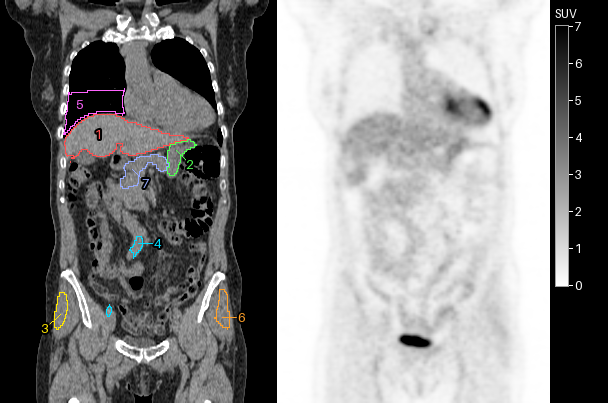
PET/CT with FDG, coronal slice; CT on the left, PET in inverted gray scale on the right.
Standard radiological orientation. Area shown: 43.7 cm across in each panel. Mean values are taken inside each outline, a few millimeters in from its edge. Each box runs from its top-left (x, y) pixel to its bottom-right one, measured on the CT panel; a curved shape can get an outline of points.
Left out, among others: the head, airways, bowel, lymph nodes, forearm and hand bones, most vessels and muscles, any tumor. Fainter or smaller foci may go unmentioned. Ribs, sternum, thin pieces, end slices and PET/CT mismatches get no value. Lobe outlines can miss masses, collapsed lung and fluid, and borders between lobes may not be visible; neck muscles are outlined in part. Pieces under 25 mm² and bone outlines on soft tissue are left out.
The plane lies in the front part of the trunk.
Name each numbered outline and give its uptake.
1: liver, mean SUV 2.5
2: stomach with its contents, mean SUV 2.6, similar to the liver
3: right gluteus medius, mean SUV 0.7
4: right iliac or femoral artery, mean SUV 1.8, below the liver
5: middle lobe of the right lung, mean SUV 0.6, well below the liver
6: left gluteus medius, mean SUV 1.2
7: pancreas, mean SUV 1.9, below the liver
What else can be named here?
Bladder: (123, 336) to (154, 348); peak above the display maximum of SUV 7
Gallbladder: (76, 150) to (94, 164); mean SUV 1.9, below the liver
Upper lobe of the left lung: (151, 37) to (215, 108) and (217, 129) to (221, 140); mean SUV 0.4, well below the liver
Upper lobe of the right lung: (68, 41) to (124, 93); mean SUV 0.4, well below the liver
Heart muscle: (164, 94) to (213, 128); mean SUV 4.4, above the liver
Right atrium: (123, 88) to (152, 121); mean SUV 1.9, below the liver
Left ventricle: (187, 101) to (208, 125); mean SUV 3.2, above the liver
Right ventricle: (152, 107) to (192, 130); mean SUV 2.0, below the liver
Aorta: (126, 45) to (161, 102) and (122, 210) to (140, 233); mean SUV 1.8, below the liver
Left external iliac artery: (173, 307) to (180, 316)
Left external iliac or femoral vein: (171, 315) to (177, 333)
Right external iliac or femoral vein: (108, 311) to (114, 329)
Right ventricular outflow tract where it becomes the main pulmonary artery: (152, 69) to (189, 95); mean SUV 1.8, below the liver
Left gluteus minimus: (207, 291) to (218, 331); mean SUV 1.3
Right gluteus minimus: (66, 283) to (77, 323); mean SUV 0.8
Left iliopsoas muscle: (178, 285) to (207, 359); mean SUV 0.9
Right iliopsoas muscle: (80, 291) to (107, 361); mean SUV 0.9
Left iliac bone: outline (216, 272) (221, 272) (224, 276) (213, 287) (208, 296) (208, 305) (203, 311) (201, 321) (197, 321) (197, 315) (208, 290) (209, 281); mean SUV 1.2
Left pubis: (144, 339) to (168, 361); mean SUV 1.8
Right iliac bone: outline (66, 268) (70, 268) (70, 271) (74, 274) (83, 294) (86, 308) (88, 309) (90, 327) (87, 327) (83, 321) (73, 285) (65, 276) (61, 276) (61, 272); mean SUV 1.4
Right pubis: (115, 339) to (141, 363); mean SUV 1.5
Left clavicle: (146, 13) to (158, 29); mean SUV 1.4
Right clavicle: (116, 15) to (130, 31); mean SUV 1.4
Left femur: (203, 399) to (210, 402)
Right femur: (68, 397) to (78, 402)
Sternum: (121, 24) to (154, 42)
Right ribs: (103, 30) to (113, 40) and (82, 41) to (88, 48) and (70, 52) to (75, 59) and (64, 66) to (70, 74) and (63, 84) to (67, 95) and (60, 103) to (65, 113) and (57, 127) to (62, 136) and (60, 157) to (64, 166) and (59, 180) to (63, 186) and (60, 197) to (63, 201)
Left ribs: (162, 26) to (173, 38) and (186, 37) to (192, 44) and (200, 49) to (206, 55) and (208, 62) to (213, 72) and (213, 81) to (216, 91) and (217, 103) to (221, 113) and (221, 126) to (226, 136) and (221, 156) to (224, 166) and (220, 180) to (225, 188)